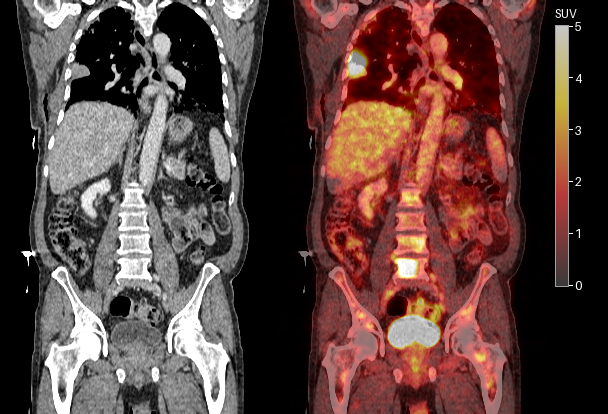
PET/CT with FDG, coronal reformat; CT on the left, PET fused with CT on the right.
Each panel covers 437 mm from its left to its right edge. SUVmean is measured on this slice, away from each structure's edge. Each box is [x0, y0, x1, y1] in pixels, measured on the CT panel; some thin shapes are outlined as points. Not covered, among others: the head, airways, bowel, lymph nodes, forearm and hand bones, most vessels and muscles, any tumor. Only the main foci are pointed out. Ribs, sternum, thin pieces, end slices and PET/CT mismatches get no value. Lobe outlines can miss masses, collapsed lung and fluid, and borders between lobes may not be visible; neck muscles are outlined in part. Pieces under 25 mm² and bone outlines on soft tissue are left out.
The plane lies in the middle of the trunk.
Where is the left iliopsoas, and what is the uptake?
Outline 152,206 158,217 165,241 170,247 175,260 178,289 181,290 189,285 200,270 198,286 188,301 184,303 184,306 177,312 170,310 166,292 154,267 152,229 148,220; SUVmean 0.9.
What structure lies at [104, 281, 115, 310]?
Right iliac vein.
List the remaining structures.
Left ribs: [161, 0, 169, 5] and [195, 7, 205, 18] and [211, 26, 216, 35] and [216, 39, 222, 46] and [219, 54, 224, 63] and [222, 73, 226, 85] and [223, 94, 226, 106] and [225, 122, 229, 134] and [232, 154, 235, 166] and [229, 193, 233, 203]
Right inferior pubic (ischiopubic) ramus: [116, 369, 123, 383]
Spleen: [209, 127, 229, 181]; SUVmean 1.8, below the liver
Left humerus: [222, 0, 252, 14]; SUVmean 0.5
Right kidney: [80, 178, 109, 218]; SUVmean 2.3, similar to the liver
Left iliac vein: [141, 281, 153, 289] and [162, 298, 167, 310]
Left gluteus medius: [210, 275, 229, 334]; SUVmean 0.8
Pancreas: [166, 157, 184, 179]; SUVmean 1.6, below the liver
Right ribs: [118, 2, 132, 8] and [88, 11, 98, 20] and [76, 30, 81, 38] and [70, 43, 73, 50] and [68, 54, 73, 63] and [65, 69, 70, 80] and [65, 86, 69, 98] and [58, 111, 62, 123] and [48, 135, 53, 147] and [44, 167, 47, 175]
Left ilium and acetabulum: outline 206,262 213,264 218,271 212,275 212,278 202,290 198,310 196,311 196,319 201,329 199,331 189,331 187,329 174,338 173,336 170,341 171,349 168,351 168,326 172,318 182,310 195,293; SUVmean 1.6
Right scapula: [44, 2, 80, 27]; SUVmean 1.1
Right upper lobe: [77, 7, 132, 78]; SUVmean 1.0, well below the liver
Right clavicle: [76, 0, 93, 3]
Portal and splenic vein: [164, 161, 174, 168]
Stomach: [168, 116, 192, 141]; SUVmean 1.9, below the liver
Right ilium and acetabulum: outline 58,266 64,266 67,278 79,301 99,318 104,330 106,355 103,355 101,345 99,346 97,341 89,334 74,336 72,330 76,325 76,317 74,316 72,302 65,287 52,276 52,272; SUVmean 1.6
Left upper lobe: [157, 4, 221, 89]; SUVmean 0.8, well below the liver
Left femur: [174, 328, 227, 413]; SUVmean 1.3
Left iliac artery: [154, 274, 158, 280] and [163, 292, 165, 299]
Right femur: [45, 332, 100, 413]; SUVmean 1.1
Aorta: [140, 92, 167, 184] and [152, 34, 169, 63]; SUVmean 2.4, similar to the liver
Left inferior pubic (ischiopubic) ramus: [152, 367, 158, 381]
Right gluteus minimus: [56, 288, 73, 342]; SUVmean 0.8
Right humerus: [34, 0, 60, 16]; SUVmean 0.4
Left lower lobe: [182, 88, 221, 113]; SUVmean 0.9, well below the liver
Right iliopsoas: outline 112,208 116,210 117,219 113,265 99,308 97,312 93,312 81,301 74,291 71,281 81,290 88,290 95,286 94,259 107,224 107,217; SUVmean 0.9
Left gluteus minimus: [200, 288, 215, 338]; SUVmean 0.8
Left scapula: [224, 7, 239, 18] and [206, 0, 213, 5]
Right gluteus medius: [40, 281, 61, 346]; SUVmean 0.8
Liver: [49, 103, 131, 194]; SUVmean 2.6
Urinary bladder: [111, 322, 160, 349]; peak above SUV 5, the top of the scale
Right middle lobe: [71, 79, 101, 91]
Right lower lobe: [65, 75, 137, 110]; SUVmean 1.2, below the liver
Pulmonary artery: [166, 67, 184, 85]
Left adrenal gland: [157, 167, 165, 179]
Vertebrae (parts of 8 levels): [133, 0, 156, 20] and [140, 21, 153, 33] and [145, 34, 149, 35] and [129, 182, 137, 184] and [121, 189, 145, 207] and [119, 212, 148, 229] and [117, 234, 150, 254] and [116, 259, 151, 280]; SUVmean 2.3 outside the foci
Right adrenal gland: [112, 146, 123, 164]
A focus of increased uptake lies in the spine, at [119, 259, 139, 276]; peak above SUV 5, the top of the scale. A focus of increased uptake lies in the chest, right of the midline, next to the right upper lobe and a right rib, at [71, 51, 89, 76]; peak above SUV 5, the top of the scale. Focal uptake in the spine, at [139, 240, 145, 248]: peak SUV 4.5 in this picture.